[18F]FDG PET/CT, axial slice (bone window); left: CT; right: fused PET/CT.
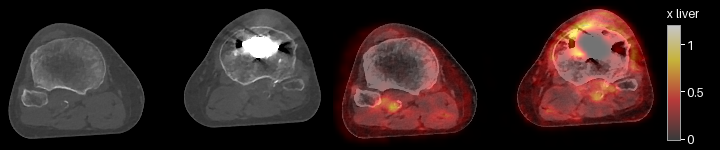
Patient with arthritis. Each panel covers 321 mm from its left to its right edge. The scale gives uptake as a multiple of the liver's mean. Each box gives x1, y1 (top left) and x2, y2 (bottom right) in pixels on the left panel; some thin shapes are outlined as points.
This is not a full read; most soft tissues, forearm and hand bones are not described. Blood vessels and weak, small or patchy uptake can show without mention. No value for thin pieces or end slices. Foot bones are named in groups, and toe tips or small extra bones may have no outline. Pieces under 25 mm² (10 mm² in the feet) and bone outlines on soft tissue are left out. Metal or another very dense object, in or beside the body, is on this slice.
Knee region.
Left fibula at x1=280 y1=73 x2=305 y2=89. Right fibula x1=20 y1=84 x2=50 y2=106: mean uptake 0.1 times the liver's. Left tibia, x1=220 y1=24 x2=296 y2=85, mean uptake 0.2 times the liver's outside the foci. The right tibia is at x1=30 y1=38 x2=105 y2=94, mean uptake 0.1 times the liver's.
There is a focus of increased uptake at the edge of the left tibia (peak uptake 1.0 times the liver's mean), at x1=245 y1=23 x2=257 y2=27. A focus of increased uptake lies in the left tibia, at x1=238 y1=28 x2=243 y2=37; peak uptake 0.9 times the liver's mean. Blood vessels and other physiologic uptake can look like this, as can disease.